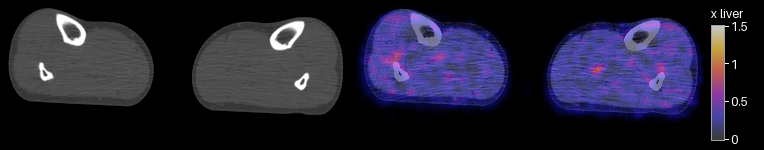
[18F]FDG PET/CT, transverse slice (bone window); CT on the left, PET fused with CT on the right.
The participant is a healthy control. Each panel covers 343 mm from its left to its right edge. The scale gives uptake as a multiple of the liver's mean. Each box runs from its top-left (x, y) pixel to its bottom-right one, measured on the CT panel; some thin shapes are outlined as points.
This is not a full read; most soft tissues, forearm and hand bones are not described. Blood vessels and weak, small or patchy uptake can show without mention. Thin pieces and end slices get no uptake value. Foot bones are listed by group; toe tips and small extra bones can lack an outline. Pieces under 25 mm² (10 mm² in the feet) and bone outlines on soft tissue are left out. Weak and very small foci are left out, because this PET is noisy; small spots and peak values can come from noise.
Lower legs.
The left fibula is at (294, 72) to (309, 90). Right fibula at (38, 62) to (53, 81). The left tibia is at (269, 20) to (304, 51), mean uptake 0.2 times the liver's. Right tibia, (55, 13) to (86, 46), mean uptake 0.2 times the liver's.